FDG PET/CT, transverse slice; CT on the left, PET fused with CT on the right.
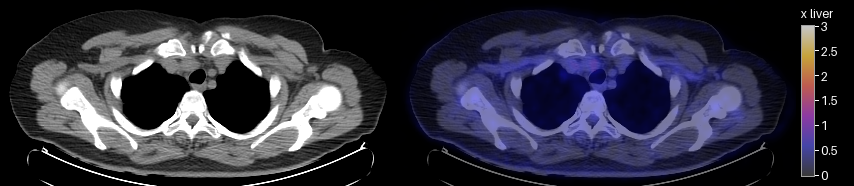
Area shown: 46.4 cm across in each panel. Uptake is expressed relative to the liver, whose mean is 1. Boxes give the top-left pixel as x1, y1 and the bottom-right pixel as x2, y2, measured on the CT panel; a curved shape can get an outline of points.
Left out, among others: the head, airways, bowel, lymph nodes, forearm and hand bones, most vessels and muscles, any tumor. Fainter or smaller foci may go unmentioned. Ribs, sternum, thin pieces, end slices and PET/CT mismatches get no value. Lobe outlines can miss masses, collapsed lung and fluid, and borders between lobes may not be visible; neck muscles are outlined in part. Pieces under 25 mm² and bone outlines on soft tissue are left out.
The slice passes through the chest.
Left upper lobe, x1=204 y1=61 x2=268 y2=132, mean uptake 0.2 times the liver's. The right upper lobe is at x1=121 y1=64 x2=188 y2=128, mean uptake 0.3 times the liver's. Left deep back muscles, x1=195 y1=132 x2=218 y2=150, mean uptake 0.3 times the liver's. Right deep back muscles x1=163 y1=131 x2=188 y2=149: mean uptake 0.4 times the liver's. The left clavicle is at x1=211 y1=39 x2=235 y2=54, mean uptake 0.3 times the liver's. The right clavicle is at x1=156 y1=39 x2=185 y2=56, mean uptake 0.3 times the liver's. Left humerus x1=313 y1=86 x2=340 y2=113: mean uptake 0.3 times the liver's. Right humerus: x1=58 y1=83 x2=70 y2=97. Left scapula outline 312,96 326,115 309,119 312,133 301,146 290,149 298,136 297,130 290,126 276,129 253,146 274,128 290,121 292,115: mean uptake 0.3 times the liver's. The right scapula is at outline 73,87 81,92 100,115 123,129 136,146 133,147 128,138 117,129 102,126 97,131 104,148 98,147 83,124 80,113 76,109 66,108 61,102 61,98, mean uptake 0.4 times the liver's. Sternum at x1=200 y1=32 x2=213 y2=50. Vertebrae (parts of two levels) x1=180 y1=91 x2=205 y2=111 and x1=164 y1=112 x2=218 y2=137: mean uptake 0.6 times the liver's. The right ribs are at x1=133 y1=60 x2=151 y2=74 and x1=111 y1=79 x2=120 y2=97 and outline 178,108 180,114 175,120 163,130 147,135 128,130 120,123 113,110 138,129 149,131 170,119. Left ribs: x1=241 y1=55 x2=260 y2=75 and x1=270 y1=78 x2=279 y2=97 and outline 275,107 276,112 270,123 262,131 245,138 236,138 221,132 205,115 206,111 225,129 244,135 256,128.